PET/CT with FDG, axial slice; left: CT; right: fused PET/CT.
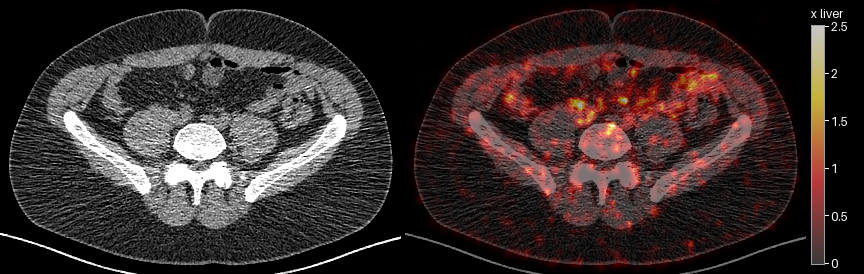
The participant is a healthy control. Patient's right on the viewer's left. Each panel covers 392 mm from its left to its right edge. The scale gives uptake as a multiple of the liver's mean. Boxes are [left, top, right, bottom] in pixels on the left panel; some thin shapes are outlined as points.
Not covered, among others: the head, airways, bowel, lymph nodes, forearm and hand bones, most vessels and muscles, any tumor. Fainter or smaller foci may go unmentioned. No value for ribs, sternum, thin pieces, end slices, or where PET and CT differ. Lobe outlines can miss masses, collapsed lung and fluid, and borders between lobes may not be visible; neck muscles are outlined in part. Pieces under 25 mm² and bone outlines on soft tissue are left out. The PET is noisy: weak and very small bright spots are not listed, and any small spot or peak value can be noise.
Lower abdomen, at the iliac crests.
Left iliac artery at [221, 112, 230, 122]. The right iliac artery is at [181, 104, 192, 116]. Left iliac vein at [202, 115, 226, 129]. The right iliac vein is at [173, 112, 187, 125]. Left deep back muscles [202, 186, 243, 225]: mean uptake 0.1 times the liver's. Right deep back muscles, [150, 180, 190, 222], mean uptake 0.2 times the liver's. Left gluteus medius, outline 330,149 334,157 320,173 292,190 277,196 264,196 268,187 279,178, mean uptake 0.2 times the liver's. The right gluteus medius is at outline 74,141 113,164 130,185 122,188 97,173 77,154, mean uptake 0.2 times the liver's. Left psoas, [230, 115, 275, 157], mean uptake 0.2 times the liver's. The left iliopsoas is at outline 316,132 317,136 314,140 299,149 297,153 290,154 275,165 268,166 285,149 301,143. The right psoas is at [124, 107, 172, 153], mean uptake 0.2 times the liver's. Right iliacus: outline 91,127 105,137 121,144 126,150 127,157 104,145 94,136. Left ilium, outline 336,114 343,115 346,120 344,134 337,142 265,186 252,202 245,200 244,191 254,178 303,154, mean uptake 0.3 times the liver's. Right ilium, outline 68,109 99,143 143,169 150,184 149,193 142,194 126,174 68,131 62,119, mean uptake 0.3 times the liver's. Vertebra, [174, 124, 226, 159] and outline 179,166 186,167 194,174 209,171 215,166 223,183 218,185 212,177 205,180 196,203 189,180 171,183, mean uptake 0.6 times the liver's.